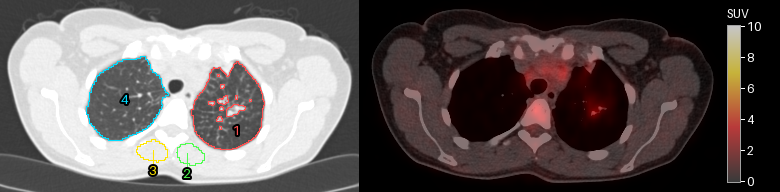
FDG PET/CT, axial view (lung window); CT on the left, PET fused with CT on the right.
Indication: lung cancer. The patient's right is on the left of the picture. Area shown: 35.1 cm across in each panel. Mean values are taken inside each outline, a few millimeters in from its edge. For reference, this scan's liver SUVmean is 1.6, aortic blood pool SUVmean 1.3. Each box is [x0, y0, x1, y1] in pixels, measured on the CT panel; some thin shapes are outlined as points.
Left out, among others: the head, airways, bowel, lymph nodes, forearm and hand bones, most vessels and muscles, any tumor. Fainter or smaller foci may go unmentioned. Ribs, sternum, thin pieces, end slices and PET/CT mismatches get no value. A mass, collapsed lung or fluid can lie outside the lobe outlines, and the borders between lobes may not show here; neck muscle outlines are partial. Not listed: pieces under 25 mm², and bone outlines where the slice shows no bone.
Thoracic level.
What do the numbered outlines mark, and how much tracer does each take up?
1: left upper lobe, SUVmean about 0.6, well below the liver
2: left deep back muscles, SUVmean about 0.7
3: right deep back muscles, SUVmean about 0.5
4: right upper lobe, SUVmean about 0.4, well below the liver
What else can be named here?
Left clavicle: [195, 44, 212, 58]
Right clavicle: [151, 45, 166, 58]
Left scapula: outline 310,100 313,102 312,107 299,115 294,132 275,152 269,168 259,170 289,136 299,104
Right scapula: outline 43,88 56,93 60,122 77,148 91,159 91,164 76,158 75,147 62,131 57,120 55,104 42,94
Sternum: [161, 35, 199, 54]
Vertebra: [158, 100, 186, 128] and [155, 134, 188, 151]; SUVmean about 2.6
Right ribs: [122, 41, 140, 57] and [86, 70, 95, 88] and [80, 110, 87, 125] and [125, 121, 157, 144] and [91, 138, 104, 148]
Left ribs: [223, 47, 241, 62] and [262, 84, 272, 103] and [257, 126, 269, 143] and [225, 150, 242, 159]
There is a focus of increased uptake in the chest, left of the midline (peak SUV 3.5 in this picture), at [179, 65, 204, 79]. Focal uptake in the left lung field, in or next to the left upper lobe, at [226, 106, 237, 116]: peak SUV 3.4 in this picture. There is a focus of increased uptake in the chest, near the midline, next to the right upper lobe (peak SUV 3.0 in this picture), at [163, 73, 167, 80].